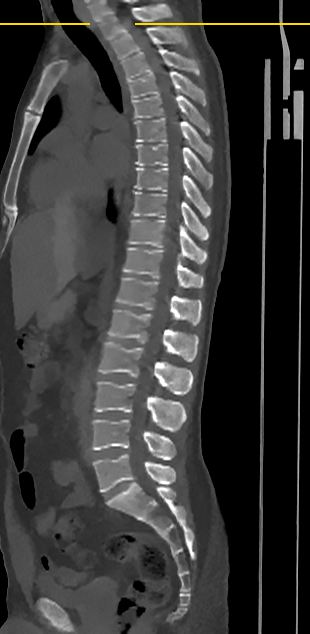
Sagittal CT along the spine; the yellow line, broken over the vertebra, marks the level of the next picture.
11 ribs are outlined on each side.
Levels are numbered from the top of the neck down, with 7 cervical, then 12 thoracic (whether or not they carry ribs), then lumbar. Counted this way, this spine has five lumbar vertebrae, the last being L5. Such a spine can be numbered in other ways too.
The line crosses the T1 vertebral body.
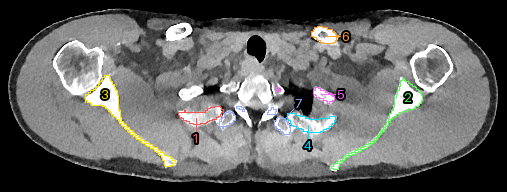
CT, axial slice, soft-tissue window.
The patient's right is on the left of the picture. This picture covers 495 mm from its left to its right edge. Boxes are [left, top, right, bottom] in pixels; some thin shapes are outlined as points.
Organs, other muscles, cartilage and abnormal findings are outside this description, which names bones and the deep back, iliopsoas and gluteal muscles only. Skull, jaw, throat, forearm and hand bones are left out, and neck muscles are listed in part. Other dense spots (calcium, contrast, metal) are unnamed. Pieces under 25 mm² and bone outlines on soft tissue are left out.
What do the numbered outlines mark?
1: right 2nd rib
2: left scapula
3: right scapula
4: left 2nd rib
5: left 1st rib
6: left clavicle
7: T2 vertebra
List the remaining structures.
T1 vertebra: [239, 75, 272, 102] and [236, 109, 247, 120] and [264, 113, 272, 119]
Right 1st rib: [178, 85, 202, 100] and [224, 83, 238, 91]
Right clavicle: [167, 21, 193, 40]
Left humerus: [411, 44, 453, 91]
Right humerus: [53, 40, 103, 94]
Left deep back muscles: [258, 125, 288, 160]
Right deep back muscles: [216, 122, 249, 157]